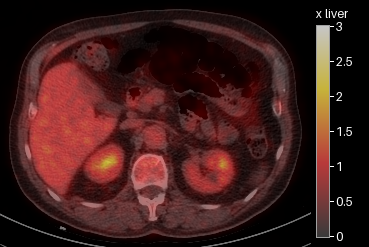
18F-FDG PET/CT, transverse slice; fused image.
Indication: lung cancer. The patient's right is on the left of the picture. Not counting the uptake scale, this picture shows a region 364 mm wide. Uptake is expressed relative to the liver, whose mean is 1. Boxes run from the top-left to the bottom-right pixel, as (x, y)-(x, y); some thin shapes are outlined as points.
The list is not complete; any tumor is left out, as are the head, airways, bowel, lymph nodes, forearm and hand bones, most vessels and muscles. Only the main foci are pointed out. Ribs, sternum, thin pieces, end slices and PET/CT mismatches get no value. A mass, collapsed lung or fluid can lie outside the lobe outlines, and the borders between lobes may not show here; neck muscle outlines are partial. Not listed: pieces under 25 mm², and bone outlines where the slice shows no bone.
Abdominal level.
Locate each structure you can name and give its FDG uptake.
Gallbladder at (85, 83)-(90, 90). Left kidney (181, 149)-(232, 192): mean uptake 1.0 times the liver's. Right kidney (85, 143)-(123, 182): mean uptake 1.3 times the liver's. The liver is at (30, 63)-(117, 194), here 1.0 times the whole liver's mean. Pancreas, (136, 88)-(163, 112) and (196, 133)-(202, 137), mean uptake 0.7 times the liver's. Spleen: (252, 169)-(264, 182). Aorta, (144, 124)-(166, 148), mean uptake 0.8 times the liver's. The inferior vena cava is at (121, 119)-(141, 128). The left deep back muscles are at (158, 200)-(221, 227), mean uptake 0.3 times the liver's. Right deep back muscles (77, 203)-(146, 227): mean uptake 0.3 times the liver's. The vertebrae (parts of two levels) are at (131, 154)-(166, 190) and (159, 193)-(164, 200) and (138, 194)-(142, 201) and (141, 198)-(161, 220), mean uptake 0.9 times the liver's. Right ribs: (29, 114)-(35, 118) and (25, 145)-(30, 158) and (48, 189)-(59, 200) and (82, 202)-(101, 207). Left ribs at (277, 145)-(282, 158) and (245, 189)-(256, 201) and (201, 205)-(219, 208).
On PET there is increased uptake at (105, 161)-(110, 164), in or next to the right kidney (peak uptake 2.2 times the liver's mean).